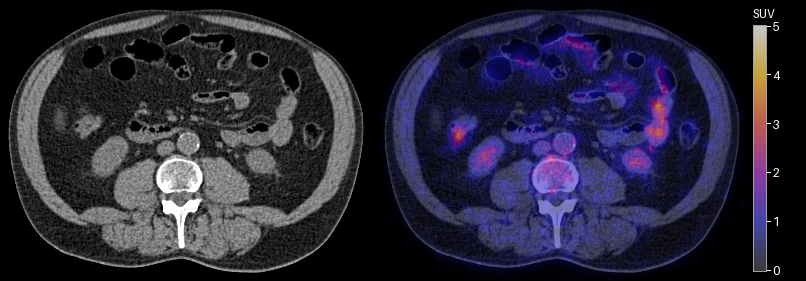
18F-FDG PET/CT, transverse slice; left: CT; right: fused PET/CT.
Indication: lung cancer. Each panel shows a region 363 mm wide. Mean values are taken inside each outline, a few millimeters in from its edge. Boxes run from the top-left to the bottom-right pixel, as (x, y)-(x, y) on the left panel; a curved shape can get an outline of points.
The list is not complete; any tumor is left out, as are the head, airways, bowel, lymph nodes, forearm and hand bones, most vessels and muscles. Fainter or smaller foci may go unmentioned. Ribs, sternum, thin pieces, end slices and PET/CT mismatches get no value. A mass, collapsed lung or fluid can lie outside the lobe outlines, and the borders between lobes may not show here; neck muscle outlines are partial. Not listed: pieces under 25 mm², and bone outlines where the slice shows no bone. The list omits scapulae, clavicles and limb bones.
The slice passes through the abdomen.
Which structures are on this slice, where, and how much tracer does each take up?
Left kidney (247, 149)-(275, 173): SUVmean about 1.8. The right kidney is at (93, 137)-(125, 177). Liver: (56, 116)-(59, 123). Aorta (176, 133)-(200, 152): SUVmean about 1.3. Inferior vena cava at (156, 141)-(175, 152). Left deep back muscles, (189, 212)-(254, 256), SUVmean about 0.5. The right deep back muscles are at (106, 216)-(175, 252), SUVmean about 0.6. Left psoas (201, 158)-(246, 202): SUVmean about 0.6. Right psoas (114, 162)-(155, 206): SUVmean about 0.6. Vertebra, (156, 157)-(202, 192) and outline (195, 200) (197, 207) (194, 212) (187, 212) (183, 220) (181, 247) (178, 222) (171, 212) (164, 212) (163, 202) (172, 202) (180, 208) (187, 202) (194, 204), SUVmean about 1.4.